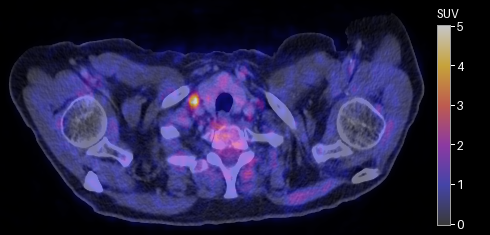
FDG PET/CT, axial slice; fused image.
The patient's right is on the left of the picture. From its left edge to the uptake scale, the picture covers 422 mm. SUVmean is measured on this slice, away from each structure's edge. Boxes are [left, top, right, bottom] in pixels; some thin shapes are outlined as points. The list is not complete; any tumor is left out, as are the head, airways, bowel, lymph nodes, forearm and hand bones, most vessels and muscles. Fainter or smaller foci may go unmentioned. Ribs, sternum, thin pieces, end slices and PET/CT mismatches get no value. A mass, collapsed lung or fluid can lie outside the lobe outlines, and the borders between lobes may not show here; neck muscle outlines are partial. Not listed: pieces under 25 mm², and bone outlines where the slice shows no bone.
Lower neck and top of the chest.
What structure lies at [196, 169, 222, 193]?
Right deep back muscles, SUVmean 1.1.
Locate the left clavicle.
Outline 266,92 273,95 286,107 292,118 293,127 271,106 265,96.
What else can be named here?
Right ribs: [162, 126, 178, 137] and [168, 155, 196, 166]
Right thyroid lobe: [199, 74, 221, 111]; SUVmean 1.5
Right scapula: [83, 135, 131, 166] and [85, 171, 102, 192]; SUVmean 0.8
Right humerus: [61, 95, 106, 148]; SUVmean 0.4
Vertebrae (parts of two levels): [212, 126, 247, 148] and outline 249,151 253,152 250,161 236,172 233,183 236,196 225,198 228,187 225,175 220,166 212,164 209,159 221,160 226,168 230,168 239,161 240,155 and [208, 154, 219, 161] and [191, 159, 207, 171]; SUVmean 2.0
Left thyroid lobe: [222, 74, 245, 112]; SUVmean 1.4
Left deep back muscles: [237, 165, 264, 191]; SUVmean 1.4
Right clavicle: [163, 86, 189, 107]
Left rib: [248, 131, 282, 145]
Left scapula: [312, 138, 355, 164] and [352, 169, 377, 183]; SUVmean 0.6
Left humerus: [337, 97, 385, 149]; SUVmean 0.4
A focus of increased uptake lies in the lower neck, right of the midline, next to the right thyroid lobe, at [189, 95, 198, 106]; peak above SUV 5, the top of the scale.